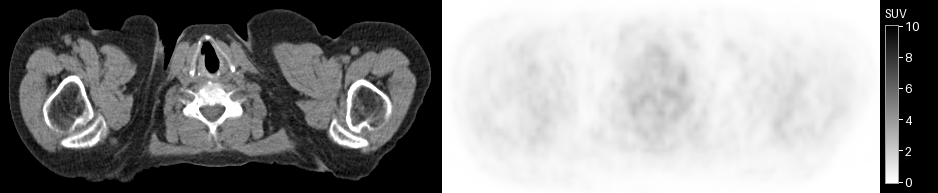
FDG PET/CT, axial view; CT on the left, PET in inverted gray scale on the right.
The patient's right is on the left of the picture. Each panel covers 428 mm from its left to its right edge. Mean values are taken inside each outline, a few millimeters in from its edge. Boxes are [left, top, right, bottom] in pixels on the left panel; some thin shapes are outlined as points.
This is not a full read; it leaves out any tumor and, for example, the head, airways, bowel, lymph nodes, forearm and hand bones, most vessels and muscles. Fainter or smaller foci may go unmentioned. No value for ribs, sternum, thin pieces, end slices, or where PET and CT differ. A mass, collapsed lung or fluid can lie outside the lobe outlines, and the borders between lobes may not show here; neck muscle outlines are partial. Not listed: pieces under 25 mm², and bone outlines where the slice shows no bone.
The slice passes through the middle of the neck.
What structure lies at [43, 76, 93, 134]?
Right humerus, SUVmean about 0.9.
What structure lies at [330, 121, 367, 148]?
Left scapula, SUVmean about 1.2.
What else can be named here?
Right scapula: [62, 118, 104, 148]; SUVmean about 1.2
Cervical vertebra: [182, 88, 241, 133]; SUVmean about 2.2
Left deep back muscles (part): [221, 122, 244, 142]; SUVmean about 1.2
Left humerus: [345, 79, 391, 134]; SUVmean about 1.0
Right deep back muscles (part): [181, 126, 200, 142]